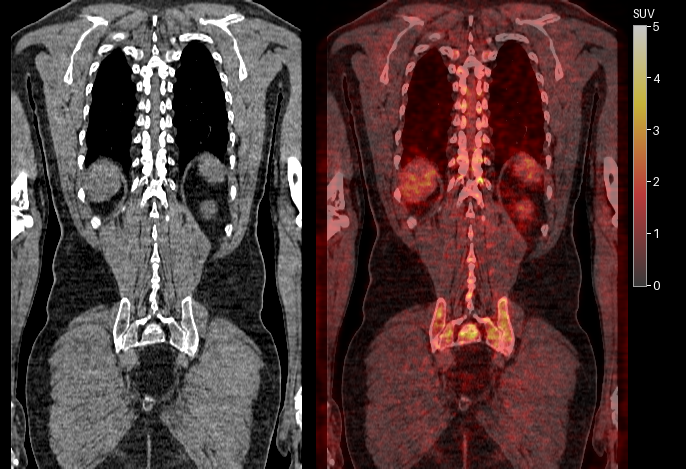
PET/CT with FDG, coronal reformat; left: CT; right: fused PET/CT.
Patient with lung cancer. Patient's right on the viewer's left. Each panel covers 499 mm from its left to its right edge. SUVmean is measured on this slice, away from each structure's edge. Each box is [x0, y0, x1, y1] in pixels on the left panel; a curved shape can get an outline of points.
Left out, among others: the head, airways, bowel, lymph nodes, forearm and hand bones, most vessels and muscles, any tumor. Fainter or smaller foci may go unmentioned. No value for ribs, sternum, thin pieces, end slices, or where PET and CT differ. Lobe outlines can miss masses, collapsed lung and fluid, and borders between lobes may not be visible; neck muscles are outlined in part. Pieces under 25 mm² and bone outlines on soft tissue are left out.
The plane lies in the back part of the trunk.
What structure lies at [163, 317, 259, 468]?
Left gluteus maximus, mean SUV 0.7.
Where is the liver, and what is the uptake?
At [84, 159, 119, 200]; mean SUV 1.9.
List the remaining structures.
Left ribs: [180, 34, 211, 42] and [174, 51, 180, 59] and [212, 53, 220, 63] and [168, 68, 173, 76] and [219, 73, 226, 85] and [166, 83, 171, 91] and [225, 92, 231, 104] and [166, 99, 170, 110] and [228, 111, 231, 123] and [165, 114, 171, 127] and [230, 133, 234, 145] and [166, 133, 172, 142] and [230, 156, 234, 168] and [168, 158, 173, 164] and [168, 178, 174, 188] and [230, 186, 234, 198] and [225, 225, 231, 235]
Right gluteus maximus: [52, 304, 132, 468]; mean SUV 0.6
Left kidney: [200, 201, 215, 217]
Vertebrae (parts of 17 levels): [153, 15, 156, 25] and [153, 32, 156, 42] and [171, 38, 174, 44] and [152, 45, 157, 55] and [135, 49, 142, 59] and [166, 51, 173, 61] and [143, 56, 167, 68] and [140, 68, 152, 83] and [158, 69, 167, 78] and [143, 81, 149, 95] and [160, 81, 165, 95] and [145, 99, 149, 112] and [160, 101, 164, 113] and [144, 116, 149, 128] and [160, 118, 164, 128] and [141, 131, 149, 155] and [158, 131, 165, 147] and [155, 150, 166, 173] and [141, 152, 152, 173] and [144, 174, 166, 198] and [139, 176, 146, 185] and [162, 191, 167, 207] and [141, 193, 144, 205] and [150, 203, 157, 217] and [152, 225, 156, 239] and [151, 244, 158, 260] and [151, 263, 158, 280] and [149, 283, 157, 299] and [152, 300, 156, 310]; mean SUV 1.7
Upper lobe of the right lung: [105, 53, 123, 59]
Left paraspinal muscles: [158, 206, 201, 310] and [157, 13, 178, 53]; mean SUV 0.8
Left humerus: [288, 156, 301, 207] and [296, 214, 301, 226]; mean SUV 0.8
Right scapula: outline 88,17 100,17 106,23 98,23 81,39 78,50 72,56 71,82 66,83 64,80 65,73 77,41 92,25; mean SUV 1.1
Right iliac bone: [113, 298, 129, 350]; mean SUV 2.0
Lower lobe of the left lung: [172, 43, 228, 172]; mean SUV 0.8
Right humerus: [10, 171, 32, 226]; mean SUV 0.9
Right ribs: [113, 34, 123, 40] and [99, 45, 111, 53] and [122, 47, 134, 55] and [90, 62, 97, 74] and [132, 64, 139, 72] and [136, 83, 142, 91] and [86, 84, 92, 95] and [138, 99, 143, 110] and [83, 105, 88, 119] and [137, 114, 143, 125] and [80, 131, 84, 145] and [135, 133, 140, 142] and [77, 156, 83, 168] and [133, 159, 138, 164] and [131, 178, 138, 190] and [79, 188, 83, 200] and [91, 216, 99, 226]
Left iliac bone: [181, 296, 196, 354]; mean SUV 2.3
Left scapula: outline 232,13 242,17 238,22 229,23 227,26 228,31 234,38 237,52 240,54 245,68 246,74 242,80 239,80 239,58 235,52 231,36 215,23 200,22 200,19 217,21; mean SUV 1.1
Spleen: [200, 156, 222, 181]; mean SUV 1.9
Sacrum and coccyx: [122, 315, 164, 350] and outline 157,313 165,319 171,317 184,332 182,350 169,342 171,328 167,322 162,322 158,318 and [143, 396, 153, 408]; mean SUV 2.5
Left gluteus medius: [193, 302, 209, 327]; mean SUV 0.7
Lower lobe of the right lung: [85, 58, 135, 172]; mean SUV 0.7
Right paraspinal muscles: [102, 201, 151, 316] and [133, 17, 151, 61]; mean SUV 0.8